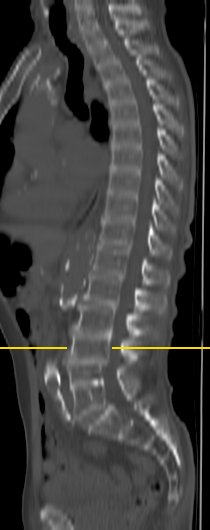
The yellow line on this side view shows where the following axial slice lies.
The line crosses the L3 vertebral body.
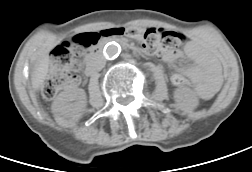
Transverse CT slice, soft-tissue window.
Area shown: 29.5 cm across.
Cross-sectional areas at the third lumbar vertebra:
Skeletal muscle: 99 cm², mean density 21 HU
Visceral fat: 20 cm², mean density -55 HU
Subcutaneous fat: 62 cm²